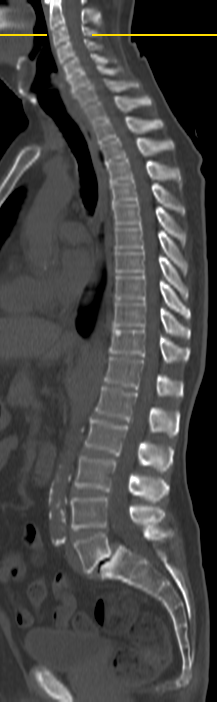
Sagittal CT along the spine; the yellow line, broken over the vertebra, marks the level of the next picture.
The slice is at C3.
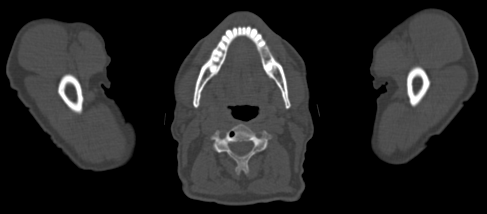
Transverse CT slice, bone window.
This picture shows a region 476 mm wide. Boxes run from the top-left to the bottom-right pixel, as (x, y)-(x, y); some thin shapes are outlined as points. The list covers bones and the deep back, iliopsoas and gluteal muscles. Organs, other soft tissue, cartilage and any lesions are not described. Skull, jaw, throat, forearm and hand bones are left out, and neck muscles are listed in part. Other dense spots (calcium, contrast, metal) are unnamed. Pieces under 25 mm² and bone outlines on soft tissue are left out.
The C3 vertebra is at (212, 125)-(271, 173). Left humerus at (407, 65)-(429, 107). Right humerus: (58, 73)-(83, 114).